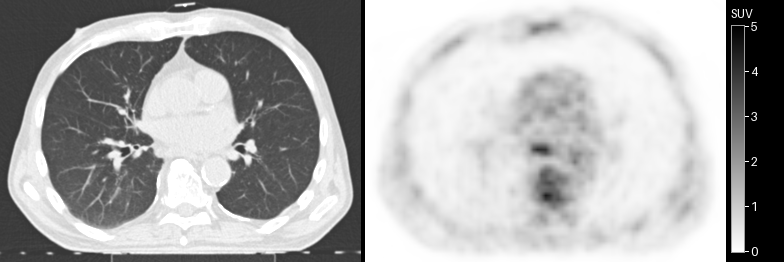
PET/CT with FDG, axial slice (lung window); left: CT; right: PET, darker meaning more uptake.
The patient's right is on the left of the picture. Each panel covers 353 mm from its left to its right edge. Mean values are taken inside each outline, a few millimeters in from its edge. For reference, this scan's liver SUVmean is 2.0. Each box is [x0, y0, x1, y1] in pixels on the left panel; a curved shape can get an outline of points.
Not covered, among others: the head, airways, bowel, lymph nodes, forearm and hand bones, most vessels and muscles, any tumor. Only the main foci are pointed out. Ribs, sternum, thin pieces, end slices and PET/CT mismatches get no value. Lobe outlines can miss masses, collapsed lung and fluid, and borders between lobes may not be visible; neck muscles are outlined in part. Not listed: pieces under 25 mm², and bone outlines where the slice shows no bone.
Thoracic level.
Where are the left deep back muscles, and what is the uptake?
At [190, 227, 240, 242]; SUVmean 0.8.
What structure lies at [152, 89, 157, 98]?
Right atrium.
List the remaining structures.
Right upper lobe: [72, 36, 182, 83]; SUVmean 0.2, well below the liver
Right deep back muscles: [135, 226, 179, 242]; SUVmean 0.9
Right scapula: [24, 183, 38, 199]
Left upper lobe: [184, 32, 317, 142]; SUVmean 0.2, well below the liver
Aorta: [160, 76, 197, 112] and [201, 156, 229, 186]; SUVmean 1.4, below the liver
Sternum: [160, 19, 196, 37]
Left atrium: [158, 116, 220, 146]; SUVmean 1.2, below the liver
Left lower lobe: [217, 116, 319, 218]; SUVmean 0.3, well below the liver
Vertebrae (parts of two levels): [167, 159, 205, 208] and [160, 213, 209, 228] and [181, 236, 186, 243]; SUVmean 2.8
Right lower lobe: [41, 109, 163, 229]; SUVmean 0.4, well below the liver
Right ribs: outline 106,35 108,38 104,38 97,45 81,52 60,71 63,62 72,53 98,36 and [36, 99, 43, 126] and [36, 152, 46, 175] and [47, 190, 63, 212] and [76, 224, 112, 240]
Left scapula: [310, 196, 336, 219]
Right middle lobe: [46, 62, 149, 135]; SUVmean 0.3, well below the liver
Left ribs: [286, 50, 313, 89] and [320, 119, 326, 145] and [314, 161, 325, 182] and [298, 192, 311, 209] and [206, 198, 214, 215] and [257, 218, 286, 232]
Pulmonary artery: [195, 70, 226, 102]; SUVmean 1.3, below the liver
A focus of increased uptake lies in the chest, near the midline, next to the left atrium, at [167, 147, 184, 154]; peak SUV 4.1 in this picture.